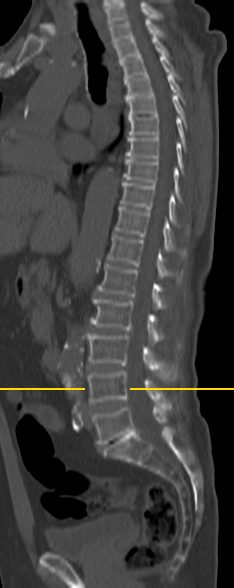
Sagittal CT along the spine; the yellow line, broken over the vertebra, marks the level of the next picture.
The slice is at L4.
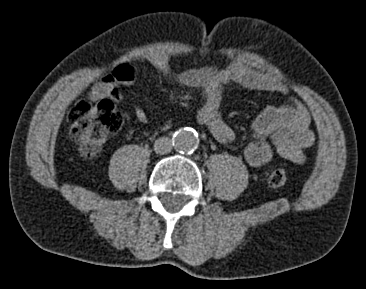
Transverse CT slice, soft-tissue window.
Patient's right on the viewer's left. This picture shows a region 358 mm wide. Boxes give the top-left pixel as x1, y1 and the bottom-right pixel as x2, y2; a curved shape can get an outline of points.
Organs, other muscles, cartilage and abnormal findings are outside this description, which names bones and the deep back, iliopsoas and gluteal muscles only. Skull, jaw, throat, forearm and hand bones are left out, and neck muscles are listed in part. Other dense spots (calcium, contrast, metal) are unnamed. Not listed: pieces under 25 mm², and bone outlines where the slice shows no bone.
Labeled structures:
- L4: x1=150 y1=156 x2=201 y2=196 and outline 143,196 155,197 162,209 170,214 178,213 196,199 192,215 180,215 173,225 170,233 172,246 163,246 165,218 153,209 150,200 140,201
- Left paraspinal muscles: x1=177 y1=213 x2=244 y2=261
- Right paraspinal muscles: x1=94 y1=207 x2=162 y2=255
- Left psoas muscle: x1=208 y1=154 x2=245 y2=198
- Right psoas muscle: x1=111 y1=145 x2=147 y2=189